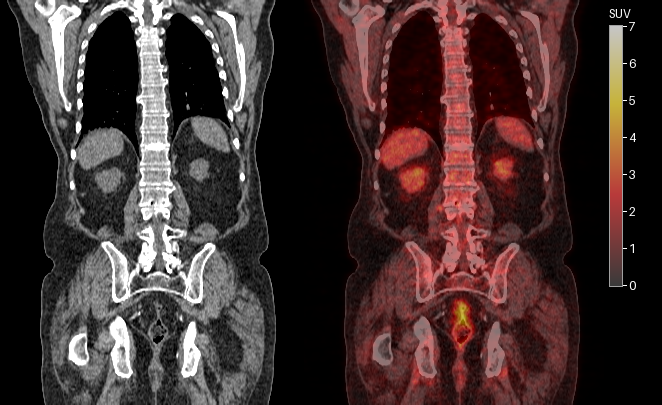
[18F]FDG PET/CT, coronal reformat; left: CT; right: fused PET/CT.
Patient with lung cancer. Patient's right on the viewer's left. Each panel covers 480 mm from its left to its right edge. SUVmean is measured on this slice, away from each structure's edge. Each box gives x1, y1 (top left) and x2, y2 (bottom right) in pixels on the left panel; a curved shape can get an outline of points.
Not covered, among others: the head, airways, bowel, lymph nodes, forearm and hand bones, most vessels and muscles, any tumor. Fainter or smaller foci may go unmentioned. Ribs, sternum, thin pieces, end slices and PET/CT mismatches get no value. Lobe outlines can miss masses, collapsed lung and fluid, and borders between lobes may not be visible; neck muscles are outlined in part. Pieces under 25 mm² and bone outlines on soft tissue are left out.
The plane lies in the back part of the trunk.
Outlined structures:
- Left kidney: x1=189 y1=157 x2=207 y2=181; SUVmean about 2.9, above the liver
- Right kidney: x1=95 y1=167 x2=121 y2=192; SUVmean about 2.9, above the liver
- Liver: x1=77 y1=129 x2=123 y2=170; SUVmean about 2.5
- Left lower lobe: x1=166 y1=45 x2=228 y2=134; SUVmean about 0.8, well below the liver
- Right lower lobe: x1=81 y1=64 x2=137 y2=149; SUVmean about 0.7, well below the liver
- Left upper lobe: x1=166 y1=15 x2=212 y2=63; SUVmean about 0.6, well below the liver
- Right upper lobe: x1=82 y1=11 x2=136 y2=87; SUVmean about 0.6, well below the liver
- Spleen: x1=191 y1=118 x2=229 y2=151; SUVmean about 2.1, below the liver
- Left gluteus maximus: x1=221 y1=302 x2=261 y2=404; SUVmean about 0.9
- Right gluteus maximus: x1=57 y1=304 x2=70 y2=320 and x1=59 y1=332 x2=64 y2=338; SUVmean about 0.9
- Left gluteus medius: x1=205 y1=249 x2=236 y2=316 and x1=241 y1=309 x2=245 y2=310; SUVmean about 0.9
- Right gluteus medius: x1=68 y1=247 x2=108 y2=316; SUVmean about 0.9
- Left psoas: x1=174 y1=186 x2=189 y2=224; SUVmean about 1.1
- Right psoas: x1=124 y1=186 x2=137 y2=233; SUVmean about 1.2
- Left ilium: x1=186 y1=242 x2=214 y2=303; SUVmean about 1.6
- Left hip bone: x1=180 y1=321 x2=199 y2=376; SUVmean about 0.8
- Right hip bone: x1=108 y1=315 x2=132 y2=378; SUVmean about 1.1
- Right ilium: x1=100 y1=242 x2=128 y2=303; SUVmean about 1.6
- Sacrum: x1=127 y1=261 x2=187 y2=297; SUVmean about 1.4
- Right clavicle: x1=78 y1=0 x2=86 y2=1
- Right femur: x1=68 y1=334 x2=88 y2=366; SUVmean about 0.5
- Right humerus: x1=35 y1=0 x2=55 y2=18; SUVmean about 0.6
- Left scapula: outline 217,11 229,11 232,13 235,35 243,49 245,80 241,106 236,111 233,110 233,107 240,93 241,81 235,41 232,28 224,18 219,16; SUVmean about 1.0
- Right scapula: outline 60,4 77,6 79,9 77,16 71,18 63,30 62,89 70,105 69,110 66,110 59,91 53,37 48,21 50,15; SUVmean about 1.1
- Vertebrae (parts of 17 levels): x1=133 y1=0 x2=143 y2=5 and x1=150 y1=0 x2=157 y2=5 and x1=126 y1=0 x2=142 y2=14 and x1=152 y1=0 x2=170 y2=14 and x1=135 y1=13 x2=146 y2=29 and x1=152 y1=13 x2=158 y2=23 and x1=139 y1=28 x2=158 y2=40 and x1=140 y1=41 x2=158 y2=55 and x1=140 y1=56 x2=162 y2=68 and x1=141 y1=69 x2=163 y2=83 and x1=138 y1=84 x2=165 y2=98 and x1=140 y1=97 x2=166 y2=111 and x1=140 y1=114 x2=168 y2=128 and x1=140 y1=131 x2=168 y2=147 and x1=140 y1=146 x2=169 y2=164 and x1=139 y1=167 x2=171 y2=185 and x1=139 y1=187 x2=171 y2=205 and x1=141 y1=206 x2=168 y2=218 and outline 166,225 171,229 183,231 181,235 170,237 167,240 169,252 166,250 166,242 163,237 164,227 and x1=137 y1=229 x2=152 y2=248 and x1=141 y1=242 x2=155 y2=261 and x1=172 y1=242 x2=179 y2=252 and x1=163 y1=253 x2=174 y2=265; SUVmean about 2.1
- Right ribs: outline 120,0 124,2 124,6 115,6 114,8 111,8 110,10 107,10 106,12 100,14 104,7 111,6 112,4 118,4 and x1=130 y1=15 x2=135 y2=21 and x1=87 y1=24 x2=95 y2=33 and x1=135 y1=28 x2=139 y2=35 and x1=136 y1=39 x2=138 y2=46 and x1=82 y1=41 x2=86 y2=48 and x1=79 y1=56 x2=83 y2=63 and x1=77 y1=69 x2=81 y2=78 and x1=77 y1=82 x2=81 y2=93 and x1=77 y1=99 x2=81 y2=110 and x1=76 y1=122 x2=80 y2=132 and x1=70 y1=150 x2=74 y2=158 and x1=70 y1=182 x2=73 y2=188
- Left ribs: x1=163 y1=13 x2=169 y2=18 and x1=192 y1=17 x2=202 y2=23 and x1=158 y1=28 x2=163 y2=33 and x1=206 y1=30 x2=212 y2=38 and x1=159 y1=39 x2=161 y2=46 and x1=213 y1=43 x2=218 y2=51 and x1=217 y1=58 x2=222 y2=65 and x1=220 y1=71 x2=224 y2=80 and x1=223 y1=88 x2=226 y2=96 and x1=229 y1=111 x2=232 y2=121 and x1=234 y1=139 x2=238 y2=147 and x1=241 y1=172 x2=243 y2=181
Further areas of uptake in the abdomen or pelvis: x1=152 y1=304 x2=162 y2=323; peak SUV 5.2 in this picture.